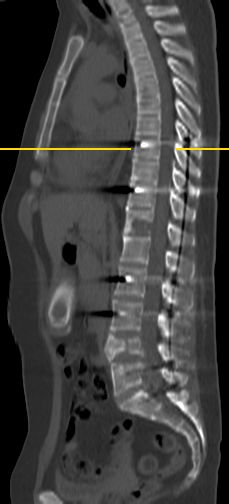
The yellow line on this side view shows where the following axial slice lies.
The slice is at T9.
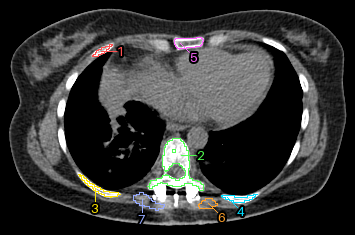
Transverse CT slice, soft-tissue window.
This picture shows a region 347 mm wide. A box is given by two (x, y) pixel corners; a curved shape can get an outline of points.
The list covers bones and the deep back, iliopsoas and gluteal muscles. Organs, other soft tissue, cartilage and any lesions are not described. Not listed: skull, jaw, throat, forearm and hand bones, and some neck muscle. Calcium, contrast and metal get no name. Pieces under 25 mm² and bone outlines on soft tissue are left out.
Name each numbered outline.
1: right rib 5
2: T9
3: right rib 9
4: left rib 9
5: sternum
6: left paraspinal muscles
7: right paraspinal muscles
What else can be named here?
Part of T8: (174, 194)-(178, 205)
Left rib 5: (264, 38)-(285, 51)
Left rib 6: (299, 75)-(308, 91)
Left rib 7: (301, 110)-(308, 129)
Left rib 8: (287, 143)-(298, 165)
Right rib 6: (67, 74)-(77, 89)
Right rib 7: (58, 100)-(64, 117)
Right rib 8: (59, 129)-(64, 151)